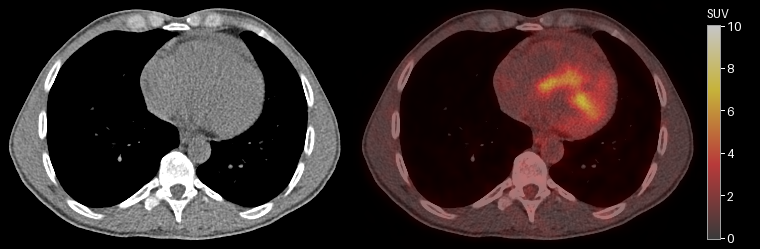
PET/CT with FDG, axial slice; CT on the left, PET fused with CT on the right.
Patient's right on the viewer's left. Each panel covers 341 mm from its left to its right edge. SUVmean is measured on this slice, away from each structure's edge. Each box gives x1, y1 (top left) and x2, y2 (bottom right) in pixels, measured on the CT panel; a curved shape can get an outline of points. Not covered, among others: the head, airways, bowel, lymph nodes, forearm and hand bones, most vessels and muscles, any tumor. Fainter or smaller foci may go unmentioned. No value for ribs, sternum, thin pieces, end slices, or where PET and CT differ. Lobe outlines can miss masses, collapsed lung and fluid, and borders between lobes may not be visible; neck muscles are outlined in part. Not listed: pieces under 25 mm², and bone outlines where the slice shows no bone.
The slice passes through the chest.
Lower lobe of the left lung x1=197 y1=111 x2=306 y2=205: mean SUV 0.6. Lower lobe of the right lung, x1=47 y1=86 x2=178 y2=207, mean SUV 0.4. Middle lobe of the right lung, x1=53 y1=29 x2=170 y2=107, mean SUV 0.3. Upper lobe of the left lung, x1=240 y1=31 x2=306 y2=116, mean SUV 0.5. Heart muscle outline 236,62 250,62 260,69 266,85 264,104 260,116 249,128 238,135 222,136 211,126 238,125 250,115 256,104 257,82 253,72 239,70 223,81 204,85 193,98 191,86 208,72: mean SUV 3.4. Left atrium, x1=187 y1=102 x2=212 y2=125, mean SUV 1.8. Right atrium x1=139 y1=56 x2=189 y2=116: mean SUV 1.5. Left ventricle x1=194 y1=71 x2=256 y2=125: mean SUV 3.5. The right ventricle is at x1=170 y1=39 x2=247 y2=85, mean SUV 1.6. Aorta, x1=188 y1=139 x2=210 y2=164, mean SUV 1.6. Left paraspinal muscles, x1=184 y1=202 x2=235 y2=230, mean SUV 0.7. The right paraspinal muscles are at x1=119 y1=205 x2=173 y2=228, mean SUV 0.8. Sternum at x1=165 y1=23 x2=188 y2=29. Vertebrae (parts of two levels): x1=157 y1=153 x2=196 y2=195 and x1=165 y1=199 x2=190 y2=220 and x1=145 y1=199 x2=154 y2=209. Right ribs at x1=45 y1=63 x2=59 y2=90 and x1=39 y1=112 x2=46 y2=138 and x1=43 y1=154 x2=55 y2=182 and outline 155,179 158,179 158,185 144,198 130,205 120,207 125,200 and x1=70 y1=202 x2=103 y2=218. The left ribs are at x1=257 y1=29 x2=270 y2=41 and x1=302 y1=76 x2=312 y2=105 and x1=305 y1=128 x2=313 y2=155 and x1=285 y1=165 x2=303 y2=195 and x1=195 y1=179 x2=221 y2=200 and x1=240 y1=205 x2=270 y2=218.